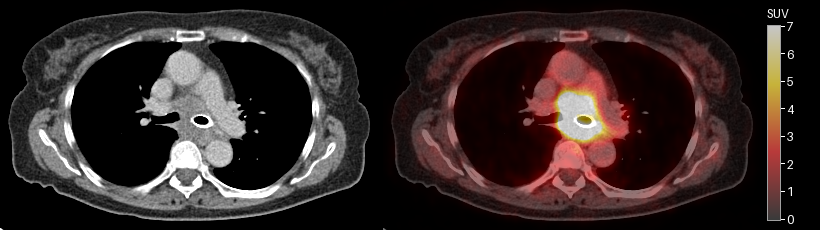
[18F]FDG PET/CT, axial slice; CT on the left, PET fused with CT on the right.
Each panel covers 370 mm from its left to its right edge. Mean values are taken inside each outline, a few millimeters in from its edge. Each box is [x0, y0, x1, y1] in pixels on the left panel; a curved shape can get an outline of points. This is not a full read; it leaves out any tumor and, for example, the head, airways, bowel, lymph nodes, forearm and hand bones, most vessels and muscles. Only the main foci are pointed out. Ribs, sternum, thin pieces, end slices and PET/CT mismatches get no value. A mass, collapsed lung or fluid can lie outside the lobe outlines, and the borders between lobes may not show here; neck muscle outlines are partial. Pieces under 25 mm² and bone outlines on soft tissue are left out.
The slice passes through the chest.
The lower lobe of the left lung is at [215, 136, 304, 189], mean SUV 0.4. Lower lobe of the right lung, [100, 131, 173, 184], mean SUV 0.7. Upper lobe of the left lung [211, 42, 310, 141]: mean SUV 0.3. Upper lobe of the right lung, [71, 42, 179, 173], mean SUV 0.3. Aorta [167, 51, 199, 84] and [205, 139, 232, 167]: mean SUV 1.5. Pulmonary artery, [197, 73, 241, 133], mean SUV 1.8. Left paraspinal muscles, [193, 188, 226, 207], mean SUV 0.7. Right paraspinal muscles, [150, 188, 182, 206], mean SUV 1.0. The left scapula is at [293, 143, 334, 181]. The right scapula is at [39, 130, 78, 172]. The sternum is at [176, 30, 203, 40]. Vertebrae (parts of two levels): [171, 142, 202, 170] and [171, 177, 179, 183] and [193, 177, 201, 184] and [170, 180, 201, 196]. Right ribs: [102, 42, 127, 56] and [65, 88, 73, 106] and [65, 124, 73, 147] and [139, 164, 172, 193] and [82, 165, 102, 186]. The left ribs are at [297, 67, 310, 84] and [313, 100, 318, 116] and [302, 133, 313, 159] and outline 203,165 212,176 231,188 252,191 276,187 264,196 226,196 203,177.
Increased uptake in the chest, near the midline, next to the pulmonary artery and the aorta covers [171, 88, 224, 146] (peak above the display maximum of SUV 7).